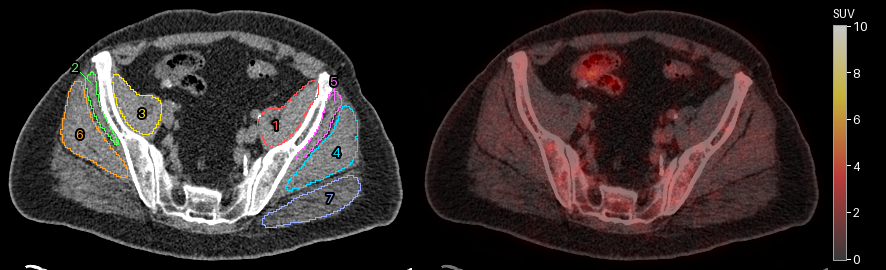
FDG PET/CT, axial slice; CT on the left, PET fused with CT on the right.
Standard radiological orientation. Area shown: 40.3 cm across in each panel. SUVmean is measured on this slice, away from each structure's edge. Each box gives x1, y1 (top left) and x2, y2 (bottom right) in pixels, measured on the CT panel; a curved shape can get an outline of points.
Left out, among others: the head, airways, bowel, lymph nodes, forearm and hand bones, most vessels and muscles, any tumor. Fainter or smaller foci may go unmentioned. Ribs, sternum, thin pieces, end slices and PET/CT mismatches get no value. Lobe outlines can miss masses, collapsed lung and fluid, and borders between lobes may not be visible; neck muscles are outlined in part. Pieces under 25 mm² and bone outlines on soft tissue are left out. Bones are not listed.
Pelvic level.
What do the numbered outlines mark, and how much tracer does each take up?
1: left iliopsoas, SUVmean 0.7
2: right gluteus minimus, SUVmean 0.9
3: right iliopsoas, SUVmean 0.7
4: left gluteus medius, SUVmean 0.9
5: left gluteus minimus, SUVmean 0.9
6: right gluteus medius, SUVmean 0.9
7: left gluteus maximus, SUVmean 0.6
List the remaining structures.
Left iliac artery: x1=251 y1=111 x2=260 y2=117
Right iliac artery: x1=164 y1=100 x2=176 y2=111
Left iliac vein: x1=245 y1=125 x2=258 y2=142
Right iliac vein: x1=162 y1=111 x2=173 y2=127
Right deep back muscles: x1=173 y1=217 x2=189 y2=225
Right gluteus maximus: x1=51 y1=149 x2=143 y2=217; SUVmean 0.5